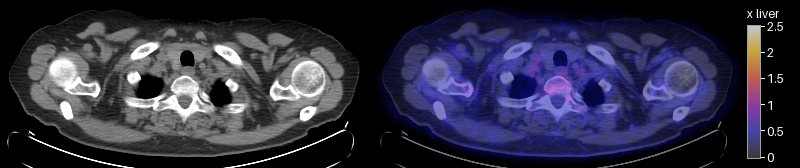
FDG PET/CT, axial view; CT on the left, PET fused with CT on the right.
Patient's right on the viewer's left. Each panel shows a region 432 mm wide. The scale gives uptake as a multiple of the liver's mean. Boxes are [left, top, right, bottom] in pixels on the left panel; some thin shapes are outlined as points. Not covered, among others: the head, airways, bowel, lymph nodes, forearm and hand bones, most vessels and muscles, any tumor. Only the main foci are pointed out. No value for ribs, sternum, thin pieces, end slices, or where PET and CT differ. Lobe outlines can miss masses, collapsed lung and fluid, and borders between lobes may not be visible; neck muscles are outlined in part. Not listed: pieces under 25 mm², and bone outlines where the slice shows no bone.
Lower neck and top of the chest.
Left upper lobe: [212, 84, 228, 104]. Right upper lobe: [140, 78, 160, 97]. Left thyroid lobe: [185, 43, 204, 62]. Right thyroid lobe: [168, 44, 184, 68]. Left deep back muscles [188, 113, 212, 134]: mean uptake 0.4 times the liver's. The right deep back muscles are at [151, 110, 177, 130], mean uptake 0.4 times the liver's. Left clavicle at [217, 46, 241, 65]. Right clavicle at [131, 43, 156, 61]. The left humerus is at [291, 60, 324, 98], mean uptake 0.2 times the liver's. Right humerus [49, 57, 78, 89]: mean uptake 0.3 times the liver's. Left scapula, [271, 81, 300, 99] and [300, 106, 316, 119], mean uptake 0.4 times the liver's. Right scapula [65, 77, 99, 96] and [60, 102, 72, 118]: mean uptake 0.5 times the liver's. Vertebrae (parts of two levels) at [171, 76, 198, 94] and [154, 94, 211, 115] and [178, 112, 187, 121]. The right ribs are at [127, 70, 140, 84] and [127, 92, 166, 106]. Left ribs: [225, 80, 237, 91] and [200, 92, 213, 106] and [224, 104, 244, 112].